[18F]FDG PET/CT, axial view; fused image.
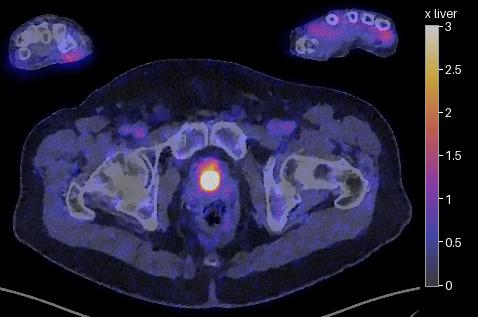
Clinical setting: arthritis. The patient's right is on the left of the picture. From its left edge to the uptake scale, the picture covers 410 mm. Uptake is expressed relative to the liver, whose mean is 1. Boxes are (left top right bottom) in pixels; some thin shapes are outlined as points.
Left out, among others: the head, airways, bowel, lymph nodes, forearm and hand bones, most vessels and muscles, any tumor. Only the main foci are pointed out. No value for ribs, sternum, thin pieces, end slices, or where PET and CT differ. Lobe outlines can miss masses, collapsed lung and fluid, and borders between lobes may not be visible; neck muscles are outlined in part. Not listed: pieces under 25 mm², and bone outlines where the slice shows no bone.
Pelvis.
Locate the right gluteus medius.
At (48 179 64 207).
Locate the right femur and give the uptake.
At (65 152 147 220); mean uptake 0.1 times the liver's.
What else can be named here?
Coccyx or lowest sacrum: (205 258 216 264)
Left acetabulum and ischium: (265 161 299 232); mean uptake 0.5 times the liver's
Right femoral artery: (119 124 130 133)
Right iliopsoas: (90 133 115 152); mean uptake 0.4 times the liver's
Right femoral vein: (131 122 147 136)
Right pubic bone: (169 124 207 160); mean uptake 0.5 times the liver's
Left femur: (282 156 370 209); mean uptake 0.2 times the liver's
Left gluteus maximus: outline 327,211 348,214 366,211 367,221 358,232 322,244 278,266 238,276 231,273 234,257 277,241 307,220; mean uptake 0.3 times the liver's
Left iliopsoas: (299 130 330 152); mean uptake 0.3 times the liver's
Right gluteus maximus: outline 53,211 77,224 124,231 154,250 180,257 189,265 189,272 183,276 159,275 104,250 61,240 48,226 48,217; mean uptake 0.2 times the liver's
Right acetabulum and ischium: (116 146 161 231); mean uptake 0.3 times the liver's
Left femoral artery: (285 120 295 130)
Left femoral vein: (267 119 284 135); mean uptake 0.7 times the liver's
Left pubic bone: (211 123 245 160); mean uptake 0.5 times the liver's
Further areas of uptake in the abdomen or pelvis: (200 165 219 190); peak above 3 times the liver's mean, the top of the scale.